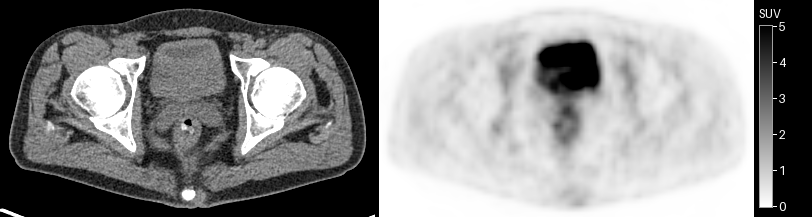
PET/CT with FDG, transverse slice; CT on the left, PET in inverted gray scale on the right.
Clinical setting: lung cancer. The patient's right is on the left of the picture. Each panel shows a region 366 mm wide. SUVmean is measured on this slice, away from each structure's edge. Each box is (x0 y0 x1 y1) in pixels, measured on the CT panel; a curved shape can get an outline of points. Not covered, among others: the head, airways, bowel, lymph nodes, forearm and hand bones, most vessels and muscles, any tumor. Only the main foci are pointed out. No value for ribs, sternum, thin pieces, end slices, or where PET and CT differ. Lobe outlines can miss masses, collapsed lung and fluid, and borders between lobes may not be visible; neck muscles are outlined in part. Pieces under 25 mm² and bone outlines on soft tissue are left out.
Pelvis.
Structures:
- Urinary bladder: (150 39 225 94); peak above SUV 5, the top of the scale
- Left external iliac or femoral artery: (256 38 265 48)
- Right external iliac or femoral artery: (113 39 122 46)
- Left external iliac or femoral vein: (243 41 256 52)
- Right external iliac or femoral vein: (123 42 136 52)
- Left gluteus maximus: (206 135 349 188); SUVmean 0.6
- Right gluteus maximus: outline 34,135 62,144 95,145 143,169 164,173 170,188 159,191 95,169 37,160 28,152 29,139; SUVmean 0.6
- Right gluteus medius: (31 84 55 131); SUVmean 0.9
- Right gluteus minimus: (51 84 62 115)
- Left iliopsoas: (266 38 302 61); SUVmean 0.8
- Right iliopsoas: (73 36 110 58); SUVmean 0.8
- Left hip bone around the acetabulum: outline 230,55 243,59 259,58 269,64 256,80 252,78 250,91 253,90 263,112 282,118 281,128 265,135 244,154 245,101 242,81 231,68; SUVmean 1.3
- Right hip bone around the acetabulum: (91 56 145 151); SUVmean 1.4
- Coccyx or lowest sacrum: (182 189 195 198)
- Left femur: (251 66 306 119) and (325 122 330 131); SUVmean 0.6
- Right femur: (70 65 125 118) and (47 121 54 132); SUVmean 0.6